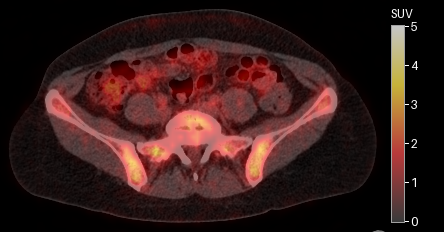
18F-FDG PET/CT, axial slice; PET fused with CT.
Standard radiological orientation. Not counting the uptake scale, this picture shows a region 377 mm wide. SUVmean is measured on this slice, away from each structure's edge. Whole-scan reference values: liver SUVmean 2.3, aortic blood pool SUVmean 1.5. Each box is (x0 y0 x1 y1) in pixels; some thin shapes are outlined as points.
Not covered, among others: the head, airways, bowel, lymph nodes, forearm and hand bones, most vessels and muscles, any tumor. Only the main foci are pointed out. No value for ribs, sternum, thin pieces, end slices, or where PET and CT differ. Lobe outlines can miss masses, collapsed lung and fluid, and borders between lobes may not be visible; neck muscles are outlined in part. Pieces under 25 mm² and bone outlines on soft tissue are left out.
Pelvic level.
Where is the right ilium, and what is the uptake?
Outline 50,88 55,88 90,127 106,136 131,142 146,174 146,183 139,190 130,186 123,162 108,144 47,110 46,94; SUVmean 2.0.
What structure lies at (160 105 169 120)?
Right iliac vein.
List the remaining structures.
Left iliacus: outline 312,96 313,103 285,126 266,132 255,132 252,129 253,125 270,117 293,113; SUVmean 0.7
Left ilium: outline 326,87 333,88 336,93 336,107 286,133 269,150 263,161 262,178 252,186 246,178 246,162 255,137 296,122; SUVmean 2.1
Right deep back muscles: (149 164 191 197); SUVmean 0.5
Sacrum: (137 127 251 164); SUVmean 1.8
Left psoas: (220 90 254 120); SUVmean 0.8
Vertebra: (167 111 219 130); SUVmean 2.3
Left iliac vein: (195 101 219 115)
Right psoas: (126 94 159 123); SUVmean 0.7
Right iliac artery: (157 94 166 104)
Right iliacus: outline 76,105 93,116 108,119 132,135 128,138 113,135 92,126 78,115; SUVmean 0.7
Left gluteus medius: outline 323,114 328,114 328,124 322,135 282,169 267,172 266,162 275,148 290,134; SUVmean 0.5
Left iliac artery: (210 94 220 103)
Left deep back muscles: (201 162 242 195); SUVmean 0.6
Right gluteus medius: outline 53,116 108,148 122,164 123,175 113,175 67,149 53,132 50,124; SUVmean 0.5